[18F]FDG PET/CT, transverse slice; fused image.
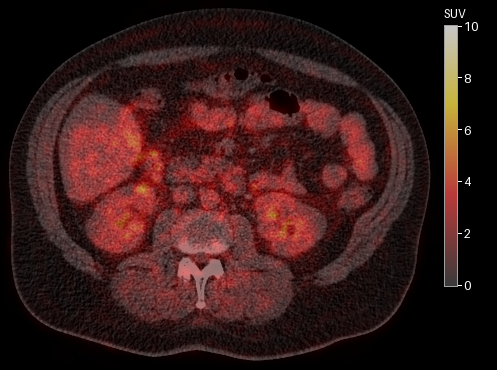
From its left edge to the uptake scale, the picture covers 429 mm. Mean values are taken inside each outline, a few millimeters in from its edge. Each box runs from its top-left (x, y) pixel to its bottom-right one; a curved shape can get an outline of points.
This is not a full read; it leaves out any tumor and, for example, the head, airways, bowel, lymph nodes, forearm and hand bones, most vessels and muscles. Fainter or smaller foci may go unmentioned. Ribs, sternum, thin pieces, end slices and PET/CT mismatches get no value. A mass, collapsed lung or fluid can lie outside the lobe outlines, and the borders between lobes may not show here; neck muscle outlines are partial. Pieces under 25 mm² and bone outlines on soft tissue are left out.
Abdominal level.
[{"structure": "left kidney", "location": "(257, 192) to (325, 255)", "uptake": "SUVmean 2.9, above the liver"}, {"structure": "right kidney", "location": "(86, 185) to (154, 251)", "uptake": "SUVmean 3.0, above the liver"}, {"structure": "liver", "location": "(58, 94) to (140, 201)", "uptake": "SUVmean 2.4 outside the focus"}, {"structure": "pancreas", "location": "(201, 159) to (211, 170)"}, {"structure": "aorta", "location": "(200, 189) to (219, 207)", "uptake": "SUVmean 2.8, above the liver"}, {"structure": "inferior vena cava", "location": "(174, 185) to (194, 202)", "uptake": "SUVmean 2.1, similar to the liver"}, {"structure": "left deep back muscles", "location": "(207, 269) to (286, 319)", "uptake": "SUVmean 1.6"}, {"structure": "right deep back muscles", "location": "(117, 271) to (194, 318)", "uptake": "SUVmean 1.5"}, {"structure": "left psoas", "location": "(232, 216) to (254, 258)", "uptake": "SUVmean 1.3"}, {"structure": "right psoas", "location": "(152, 211) to (174, 258)", "uptake": "SUVmean 1.3"}, {"structure": "vertebrae (parts of two levels)", "location": "(181, 246) to (219, 251) and (178, 259) to (188, 275) and (210, 260) to (223, 275) and outline (189, 262) (200, 271) (211, 263) (219, 274) (209, 275) (205, 280) (202, 307) (197, 305) (195, 277) (191, 273) (186, 278) (184, 276) (184, 266)", "uptake": "SUVmean 1.5"}]
Increased uptake in or close to the left kidney lies at (266, 205) to (278, 219), (277, 218) to (291, 237) and (296, 221) to (303, 229); brightest of these: peak SUV 5.8 in this picture. On PET there is increased uptake at (113, 212) to (129, 228), (130, 225) to (142, 231) and (135, 182) to (148, 196), in or next to the right kidney (highest among them: peak SUV 5.8 in this picture).
A focus of increased uptake lies in the liver, at (125, 131) to (139, 151); peak SUV 4.9 in this picture.
There is increased uptake at (130, 153) to (145, 163) (peak SUV 4.7 in this picture).